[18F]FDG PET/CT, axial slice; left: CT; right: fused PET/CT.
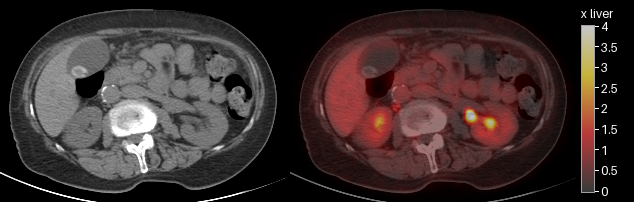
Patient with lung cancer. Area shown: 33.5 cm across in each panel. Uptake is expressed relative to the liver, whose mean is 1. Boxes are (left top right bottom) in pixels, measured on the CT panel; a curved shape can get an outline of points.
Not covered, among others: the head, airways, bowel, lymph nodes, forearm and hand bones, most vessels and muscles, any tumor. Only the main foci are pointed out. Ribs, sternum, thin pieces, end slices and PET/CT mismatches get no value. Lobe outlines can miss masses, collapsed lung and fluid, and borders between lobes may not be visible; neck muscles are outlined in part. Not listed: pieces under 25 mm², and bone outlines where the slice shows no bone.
Abdominal level.
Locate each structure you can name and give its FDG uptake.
Outlined structures:
Gallbladder: (67 40 107 75); mean uptake 0.3 times the liver's
Left kidney: (181 102 228 144); mean uptake 1.0 times the liver's
Right kidney: (65 107 101 146); mean uptake 1.3 times the liver's
Liver: (35 46 78 136); here 1.0 times the whole liver's mean
Pancreas: (111 65 140 82); mean uptake 0.7 times the liver's
Aorta: (102 85 119 102); mean uptake 0.8 times the liver's
Inferior vena cava: (124 84 143 93)
Left deep back muscles: (147 144 195 170); mean uptake 0.4 times the liver's
Right deep back muscles: (82 154 138 176); mean uptake 0.4 times the liver's
Left psoas: (158 110 176 134)
Right psoas: (102 120 112 145)
Vertebrae (parts of two levels): (112 124 148 135) and (144 134 152 146) and (127 140 149 172)
Right ribs: (30 106 33 115) and (56 144 62 150)
Left ribs: (245 119 253 130) and (214 145 222 149)
Increased uptake in or close to the left kidney lies at (175 109 187 122) and (194 117 205 129); highest among them: peak above 4 times the liver's mean, the top of the scale. Increased uptake in or close to the right kidney lies at (85 117 92 127); peak uptake 2.7 times the liver's mean.